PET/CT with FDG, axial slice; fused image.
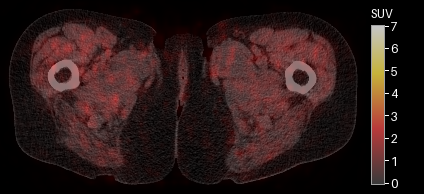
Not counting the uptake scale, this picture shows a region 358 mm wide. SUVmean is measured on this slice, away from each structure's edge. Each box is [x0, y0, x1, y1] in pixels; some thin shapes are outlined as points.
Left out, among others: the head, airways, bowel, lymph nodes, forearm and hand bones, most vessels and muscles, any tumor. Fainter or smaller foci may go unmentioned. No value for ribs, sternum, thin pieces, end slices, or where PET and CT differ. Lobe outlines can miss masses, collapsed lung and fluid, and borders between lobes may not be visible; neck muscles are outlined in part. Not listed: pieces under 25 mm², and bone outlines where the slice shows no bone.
Level of the upper thighs, below the pelvic bones.
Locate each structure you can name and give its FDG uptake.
The left gluteus maximus is at [230, 108, 305, 169], SUVmean 0.7. The right gluteus maximus is at [58, 108, 118, 164], SUVmean 0.7. Left femur, [285, 60, 316, 93], SUVmean 0.5. The right femur is at [48, 59, 79, 91], SUVmean 0.7.